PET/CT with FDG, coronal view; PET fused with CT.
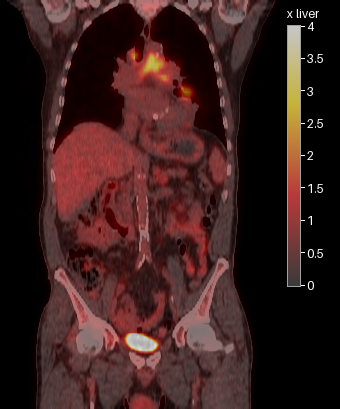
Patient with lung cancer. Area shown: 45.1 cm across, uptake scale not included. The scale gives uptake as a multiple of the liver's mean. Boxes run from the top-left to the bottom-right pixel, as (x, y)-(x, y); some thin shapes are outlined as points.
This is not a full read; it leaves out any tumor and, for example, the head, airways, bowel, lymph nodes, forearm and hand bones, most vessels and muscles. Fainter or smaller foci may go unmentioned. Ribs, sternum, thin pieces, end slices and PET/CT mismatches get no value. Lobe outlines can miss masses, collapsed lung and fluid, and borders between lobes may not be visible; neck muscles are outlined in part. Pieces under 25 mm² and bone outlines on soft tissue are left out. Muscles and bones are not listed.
The plane lies in the middle of the trunk.
The left adrenal is at (156, 178)-(162, 183) and (154, 169)-(159, 174). The bladder is at (125, 334)-(158, 352), peak above the display maximum of 4 x liver. Liver, (54, 122)-(135, 221), mean uptake on this slice 1.0 times the whole liver's mean. Lower lobe of the left lung (194, 106)-(225, 143): about 0.2 x liver. Lower lobe of the right lung, (53, 97)-(122, 152), about 0.2 x liver. Middle lobe of the right lung, (66, 81)-(120, 102), about 0.2 x liver. Upper lobe of the left lung (151, 9)-(219, 105): about 0.2 x liver. The upper lobe of the right lung is at (67, 6)-(142, 83), about 0.2 x liver. Pancreas at (165, 169)-(185, 177). Spleen (209, 150)-(225, 180): about 0.8 x liver. Stomach with its contents (149, 134)-(203, 161): about 0.5 x liver. The heart muscle is at (156, 103)-(187, 133), about 0.5 x liver. Left atrium (126, 87)-(167, 118): about 0.7 x liver. The right atrium is at (124, 109)-(137, 124). The left ventricle is at (158, 109)-(174, 124). The aorta is at (133, 165)-(148, 252) and (147, 44)-(160, 55), about 0.8 x liver. The left iliac artery is at (169, 297)-(174, 311) and (164, 272)-(167, 277). Left common iliac artery: (145, 253)-(150, 261). The right common iliac artery is at (136, 253)-(144, 268). Right iliac artery at (111, 300)-(115, 308). Left external iliac or femoral vein: (173, 309)-(178, 321). Right iliac vein: (108, 309)-(113, 317). The IVC is at (119, 119)-(138, 152) and (118, 181)-(132, 224), about 0.8 x liver. Pulmonary artery, (116, 69)-(140, 86) and (152, 62)-(168, 77), about 0.8 x liver.
There is a focus of increased uptake in the chest, left of the midline, next to the pulmonary artery and the aorta (up to 3.3 x liver), at (140, 53)-(165, 77). There is a focus of increased uptake in the chest, near the midline (up to 2.5 x liver), at (130, 50)-(138, 61). A focus of increased uptake lies in the chest, left of the midline, at (180, 84)-(192, 99); up to 2.5 x liver. A focus of increased uptake lies in the chest, left of the midline, next to the pulmonary artery, at (159, 75)-(169, 83); up to 2.2 x liver.